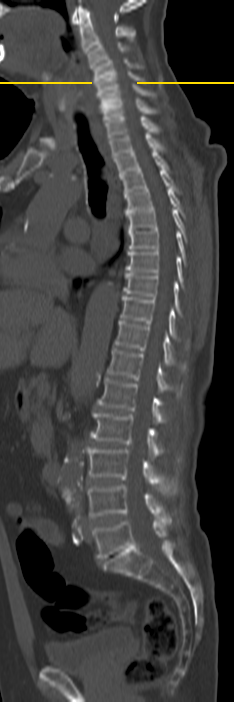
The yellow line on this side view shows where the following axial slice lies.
Level: C5.
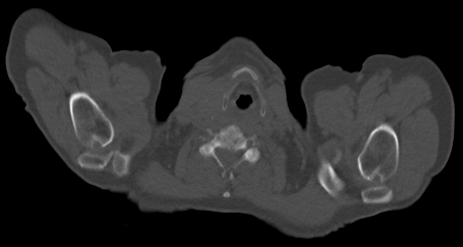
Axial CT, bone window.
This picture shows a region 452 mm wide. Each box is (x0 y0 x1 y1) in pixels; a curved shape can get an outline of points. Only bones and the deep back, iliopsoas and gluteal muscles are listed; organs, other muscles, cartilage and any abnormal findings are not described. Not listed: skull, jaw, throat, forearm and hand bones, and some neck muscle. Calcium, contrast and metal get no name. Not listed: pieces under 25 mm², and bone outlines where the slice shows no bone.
[{"structure": "C5 vertebra", "location": "outline 232,125 239,128 244,137 254,134 259,144 248,139 247,146 242,149 214,147 214,155 222,163 220,166 213,155 203,155 200,147 214,138 208,130 216,134"}, {"structure": "part of C6", "location": "(244 148 259 161)"}, {"structure": "left clavicle", "location": "(317 159 343 195)"}, {"structure": "right clavicle", "location": "(112 151 131 174)"}, {"structure": "left humerus", "location": "(357 123 399 183)"}, {"structure": "right humerus", "location": "(69 90 114 150)"}, {"structure": "left scapula", "location": "(362 183 391 203) and (328 152 339 169)"}, {"structure": "right scapula", "location": "(78 150 115 169)"}, {"structure": "left deep back muscles (part)", "location": "(237 168 257 187)"}, {"structure": "right deep back muscles (part)", "location": "(201 174 208 178)"}]